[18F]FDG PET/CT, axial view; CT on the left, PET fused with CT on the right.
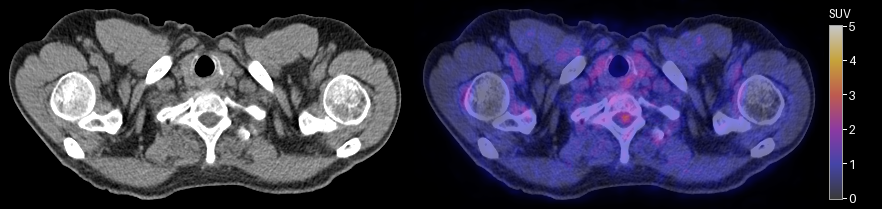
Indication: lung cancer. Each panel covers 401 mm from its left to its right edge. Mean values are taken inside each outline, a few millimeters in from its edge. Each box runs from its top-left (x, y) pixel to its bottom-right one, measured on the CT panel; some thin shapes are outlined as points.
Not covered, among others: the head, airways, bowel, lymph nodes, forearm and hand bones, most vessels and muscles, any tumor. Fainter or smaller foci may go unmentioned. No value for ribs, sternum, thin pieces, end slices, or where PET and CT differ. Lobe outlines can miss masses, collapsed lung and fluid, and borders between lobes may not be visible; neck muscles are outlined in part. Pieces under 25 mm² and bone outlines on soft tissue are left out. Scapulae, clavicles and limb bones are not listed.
The slice passes through the thoracic inlet.
[{"structure": "left deep back muscles", "location": "(221, 136) to (245, 160)", "uptake": "SUVmean 0.9"}, {"structure": "right deep back muscles", "location": "(175, 136) to (203, 160)", "uptake": "SUVmean 1.1"}, {"structure": "vertebrae (parts of two levels)", "location": "outline (212, 94) (222, 100) (225, 115) (206, 110) (196, 117) (197, 121) (206, 128) (216, 127) (223, 119) (228, 119) (229, 124) (214, 142) (213, 161) (207, 161) (206, 140) (200, 133) (189, 124) (170, 123) (170, 119) (183, 116) (195, 100) and (238, 128) to (248, 138)", "uptake": "SUVmean 1.5"}, {"structure": "right rib", "location": "(157, 102) to (187, 121)"}, {"structure": "left rib", "location": "(246, 107) to (265, 118)"}]